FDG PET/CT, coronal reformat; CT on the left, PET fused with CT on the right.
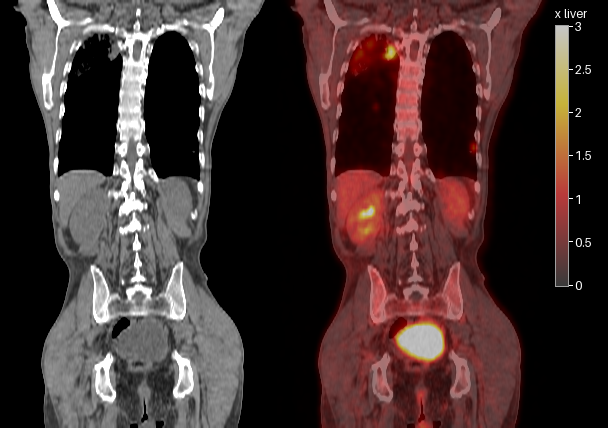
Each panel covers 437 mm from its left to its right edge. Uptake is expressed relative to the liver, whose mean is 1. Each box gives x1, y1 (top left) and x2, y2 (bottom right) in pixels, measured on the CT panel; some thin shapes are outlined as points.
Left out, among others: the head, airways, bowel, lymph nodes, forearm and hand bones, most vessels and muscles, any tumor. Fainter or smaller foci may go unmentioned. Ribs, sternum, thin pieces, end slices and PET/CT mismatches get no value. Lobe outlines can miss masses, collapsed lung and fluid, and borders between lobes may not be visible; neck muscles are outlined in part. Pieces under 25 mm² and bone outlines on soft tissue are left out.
The plane lies in the back part of the trunk.
Anatomy and uptake:
- Bladder: x1=132 y1=325 x2=164 y2=355; peak above the display maximum of 3 x liver
- Left kidney: x1=176 y1=184 x2=187 y2=199
- Right kidney: x1=71 y1=194 x2=94 y2=243; about 1.3 x liver
- Liver: x1=61 y1=172 x2=104 y2=221; here 1.0 times the whole liver's mean
- Lower lobe of the left lung: x1=145 y1=50 x2=199 y2=177; about 0.2 x liver
- Lower lobe of the right lung: x1=59 y1=59 x2=120 y2=174; about 0.3 x liver
- Upper lobe of the left lung: x1=154 y1=31 x2=192 y2=61; about 0.2 x liver
- Left paraspinal muscles: x1=141 y1=197 x2=177 y2=277 and x1=141 y1=6 x2=159 y2=30; about 0.4 x liver
- Right paraspinal muscles: x1=99 y1=219 x2=131 y2=283 and x1=114 y1=9 x2=134 y2=30; about 0.4 x liver
- Left gluteus maximus: x1=195 y1=291 x2=239 y2=427; about 0.4 x liver
- Right gluteus maximus: x1=45 y1=303 x2=82 y2=427; about 0.4 x liver
- Left gluteus medius: x1=183 y1=272 x2=197 y2=321; about 0.4 x liver
- Right gluteus medius: x1=76 y1=272 x2=93 y2=333; about 0.4 x liver
- Left iliac bone: x1=166 y1=262 x2=185 y2=318; about 0.7 x liver
- Left ischium: x1=172 y1=350 x2=192 y2=399; about 0.5 x liver
- Right iliac bone: x1=91 y1=266 x2=108 y2=324; about 0.9 x liver
- Right ischium: x1=94 y1=353 x2=115 y2=402; about 0.6 x liver
- Sacrum: x1=106 y1=284 x2=171 y2=321; about 0.7 x liver
- Left scapula: outline 220,6 223,9 223,15 213,31 213,58 211,62 213,90 212,96 208,96 206,87 210,86 211,37 209,31 205,30 204,27 186,27 184,22 189,22 190,25 205,25 206,22 212,21 215,12; about 0.4 x liver
- Right scapula: outline 47,0 53,0 59,15 62,19 66,19 67,22 81,22 82,19 91,19 87,24 67,24 66,27 62,27 59,31 53,74 50,78 52,94 50,108 47,108 44,102 42,75 44,72 50,72 53,65 58,25 56,21 53,21; about 0.4 x liver
- Vertebrae (parts of 16 levels): x1=136 y1=9 x2=139 y2=15 and x1=134 y1=22 x2=139 y2=30 and x1=116 y1=28 x2=156 y2=43 and x1=127 y1=41 x2=133 y2=61 and x1=139 y1=41 x2=146 y2=61 and x1=123 y1=62 x2=143 y2=77 and x1=121 y1=78 x2=141 y2=93 and x1=119 y1=94 x2=140 y2=105 and x1=119 y1=109 x2=141 y2=124 and x1=119 y1=125 x2=141 y2=140 and x1=120 y1=144 x2=126 y2=155 and x1=136 y1=144 x2=142 y2=155 and x1=134 y1=159 x2=145 y2=190 and x1=120 y1=162 x2=130 y2=186 and outline 122,181 125,184 127,199 130,199 130,194 134,194 134,199 139,200 141,208 130,208 129,211 125,211 125,197 114,196 116,191 121,190 and x1=141 y1=181 x2=145 y2=196 and x1=119 y1=203 x2=124 y2=215 and x1=142 y1=203 x2=146 y2=208 and x1=125 y1=212 x2=140 y2=230 and x1=119 y1=228 x2=123 y2=233 and x1=132 y1=234 x2=140 y2=249 and x1=134 y1=253 x2=140 y2=268 and x1=131 y1=269 x2=144 y2=280; about 0.9 x liver
- Right ribs: x1=91 y1=25 x2=112 y2=30 and x1=70 y1=41 x2=80 y2=52 and x1=118 y1=41 x2=125 y2=49 and x1=123 y1=56 x2=126 y2=65 and x1=64 y1=62 x2=70 y2=74 and x1=60 y1=81 x2=65 y2=96 and x1=59 y1=103 x2=63 y2=118 and x1=56 y1=128 x2=60 y2=143 and x1=115 y1=144 x2=118 y2=152 and x1=54 y1=156 x2=58 y2=171 and x1=113 y1=166 x2=118 y2=174 and x1=54 y1=191 x2=58 y2=199
- Left ribs: x1=158 y1=25 x2=183 y2=33 and x1=147 y1=41 x2=152 y2=55 and x1=189 y1=41 x2=197 y2=52 and x1=145 y1=56 x2=148 y2=68 and x1=196 y1=62 x2=202 y2=74 and x1=143 y1=72 x2=146 y2=83 and x1=199 y1=84 x2=204 y2=96 and x1=199 y1=106 x2=203 y2=121 and x1=141 y1=122 x2=144 y2=130 and x1=198 y1=131 x2=202 y2=143 and x1=144 y1=147 x2=148 y2=152 and x1=200 y1=153 x2=203 y2=165 and x1=149 y1=169 x2=157 y2=180 and x1=198 y1=181 x2=202 y2=193 and x1=192 y1=212 x2=196 y2=218
Increased uptake in or close to the bladder lies at x1=120 y1=325 x2=166 y2=358; peak above the display maximum of 3 x liver. On PET there is increased uptake at x1=83 y1=206 x2=97 y2=218, in or next to the right kidney (peak above the display maximum of 3 x liver).
There is a focus of increased uptake in the chest, right of the midline, next to the lower lobe of the right lung and a right rib (up to 2.7 x liver), at x1=106 y1=44 x2=120 y2=58.